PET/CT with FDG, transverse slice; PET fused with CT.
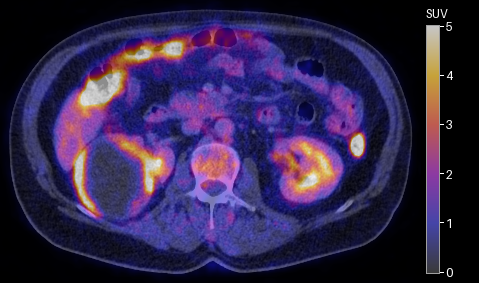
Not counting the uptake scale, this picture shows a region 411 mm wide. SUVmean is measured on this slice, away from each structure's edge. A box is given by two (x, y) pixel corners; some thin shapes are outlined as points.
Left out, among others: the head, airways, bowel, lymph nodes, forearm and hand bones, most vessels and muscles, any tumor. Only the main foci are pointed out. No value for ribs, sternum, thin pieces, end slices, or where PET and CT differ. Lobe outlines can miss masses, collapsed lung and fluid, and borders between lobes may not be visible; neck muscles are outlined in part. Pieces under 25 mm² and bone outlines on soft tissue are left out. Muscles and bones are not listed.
The slice passes through the abdomen.
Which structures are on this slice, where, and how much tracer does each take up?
The left kidney is at (275, 136)-(342, 201), SUVmean about 3.1. The right kidney is at (127, 136)-(174, 189), SUVmean about 3.7. Liver, (53, 92)-(103, 169), SUVmean about 2.2. The pancreas is at (170, 92)-(211, 117), SUVmean about 1.7. Aorta, (215, 118)-(234, 137), SUVmean about 1.6. The inferior vena cava is at (181, 118)-(202, 134), SUVmean about 1.8.
On PET there is increased uptake at (298, 170)-(318, 188), (304, 145)-(310, 154) and (316, 154)-(330, 174), in or next to the left kidney (highest among them: peak over SUV 5, where the scale ends). Increased uptake in or close to the right kidney lies at (141, 154)-(161, 191); peak over SUV 5, where the scale ends.
There is increased uptake outside the named organs at (160, 41)-(182, 55) and (124, 48)-(152, 60) (highest among them: peak over SUV 5, where the scale ends). Uptake is also increased at (79, 71)-(122, 108), (74, 151)-(93, 209) and (351, 134)-(363, 155) (highest among them: peak over SUV 5, where the scale ends).